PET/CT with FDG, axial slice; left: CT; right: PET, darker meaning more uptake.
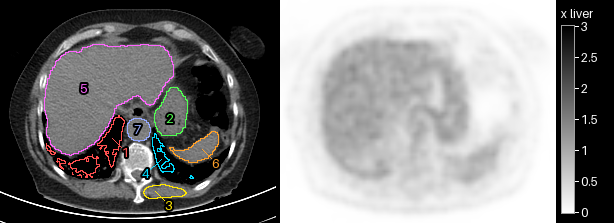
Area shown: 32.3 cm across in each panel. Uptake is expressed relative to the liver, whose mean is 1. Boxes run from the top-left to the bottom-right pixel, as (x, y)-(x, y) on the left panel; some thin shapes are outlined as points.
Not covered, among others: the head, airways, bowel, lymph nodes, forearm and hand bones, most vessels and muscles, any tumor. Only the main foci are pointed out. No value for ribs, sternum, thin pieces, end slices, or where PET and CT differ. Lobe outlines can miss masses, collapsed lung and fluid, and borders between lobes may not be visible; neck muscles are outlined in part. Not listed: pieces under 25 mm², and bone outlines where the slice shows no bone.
Level of the lung bases and upper abdomen.
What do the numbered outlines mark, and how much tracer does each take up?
1: right lower lobe
2: stomach, mean uptake 1.0 times the liver's
3: left deep back muscles, mean uptake 0.4 times the liver's
4: left lower lobe
5: liver, mean uptake on this slice 1.0 times the whole liver's mean
6: spleen, mean uptake 0.6 times the liver's
7: aorta, mean uptake 0.9 times the liver's
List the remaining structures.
Inferior vena cava: (115, 105)-(123, 110)
Right deep back muscles: (86, 184)-(133, 198); mean uptake 0.4 times the liver's
Vertebrae (parts of two levels): (121, 143)-(151, 181) and (134, 181)-(148, 202)
Right ribs: (57, 43)-(66, 55) and (40, 75)-(45, 88) and (38, 101)-(41, 114) and (39, 132)-(44, 147) and (54, 166)-(65, 178)
Left ribs: (207, 49)-(217, 60) and (228, 74)-(232, 86) and (233, 103)-(237, 115) and (228, 142)-(234, 157) and (194, 181)-(209, 190)